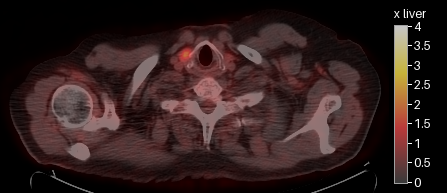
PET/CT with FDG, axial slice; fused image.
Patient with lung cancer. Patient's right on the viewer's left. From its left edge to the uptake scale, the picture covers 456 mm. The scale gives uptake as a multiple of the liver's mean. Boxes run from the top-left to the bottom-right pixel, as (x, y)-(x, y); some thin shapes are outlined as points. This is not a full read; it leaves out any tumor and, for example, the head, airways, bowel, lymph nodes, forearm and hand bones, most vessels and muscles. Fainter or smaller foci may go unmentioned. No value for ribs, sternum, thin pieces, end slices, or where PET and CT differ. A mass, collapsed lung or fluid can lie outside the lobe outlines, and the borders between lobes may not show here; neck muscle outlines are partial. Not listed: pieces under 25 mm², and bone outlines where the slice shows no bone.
The slice passes through the thoracic inlet.
Right thyroid lobe: (181, 58)-(186, 64). The left deep back muscles are at (214, 119)-(238, 148), mean uptake 0.4 times the liver's. Right deep back muscles, (173, 116)-(199, 145), mean uptake 0.3 times the liver's. Left clavicle at (239, 46)-(262, 64). Right clavicle: (131, 57)-(155, 94). Right humerus (52, 84)-(92, 130): mean uptake 0.2 times the liver's. Left scapula, outline (327, 93) (338, 95) (341, 103) (326, 118) (330, 142) (334, 146) (331, 152) (321, 150) (320, 138) (315, 130) (305, 130) (290, 137) (303, 127), mean uptake 0.3 times the liver's. The right scapula is at (83, 99)-(119, 130) and (67, 142)-(88, 158), mean uptake 0.4 times the liver's. Vertebrae (parts of three levels), (192, 78)-(222, 98) and outline (217, 99) (236, 102) (242, 109) (218, 118) (213, 124) (207, 144) (204, 142) (202, 123) (195, 115) (170, 112) (175, 102) (189, 100) (194, 101) (204, 114) (211, 114) (217, 106) and (234, 119)-(240, 126), mean uptake 0.5 times the liver's. The right rib is at (162, 100)-(176, 109). Left rib: (235, 92)-(262, 106).
There is a focus of increased uptake in the lower neck, right of the midline, next to the right thyroid lobe (peak uptake 2.0 times the liver's mean), at (182, 50)-(189, 58).